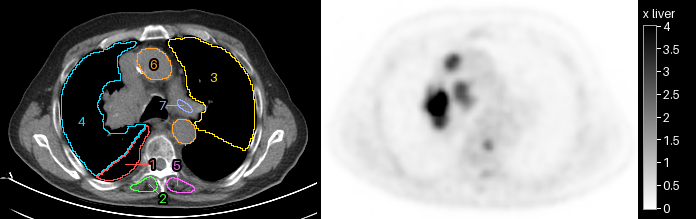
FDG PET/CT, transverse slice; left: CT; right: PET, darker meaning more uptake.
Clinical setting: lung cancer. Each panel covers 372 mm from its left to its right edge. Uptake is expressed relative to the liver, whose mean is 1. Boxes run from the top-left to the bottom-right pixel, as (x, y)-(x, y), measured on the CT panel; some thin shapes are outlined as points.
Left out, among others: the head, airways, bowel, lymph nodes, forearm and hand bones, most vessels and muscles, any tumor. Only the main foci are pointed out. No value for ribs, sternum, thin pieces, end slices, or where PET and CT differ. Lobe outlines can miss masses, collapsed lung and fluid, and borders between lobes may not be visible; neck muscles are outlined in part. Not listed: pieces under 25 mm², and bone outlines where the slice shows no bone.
The slice passes through the chest.
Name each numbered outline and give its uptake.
1: right lower lobe
2: right deep back muscles, mean uptake 0.4 times the liver's
3: left upper lobe, mean uptake 0.2 times the liver's
4: right upper lobe, mean uptake 0.2 times the liver's
5: left deep back muscles, mean uptake 0.4 times the liver's
6: aorta, mean uptake 0.7 times the liver's
7: pulmonary artery
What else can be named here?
Left lower lobe: (182, 131)-(244, 180); mean uptake 0.2 times the liver's
Left scapula: outline (276, 130) (282, 131) (281, 139) (271, 143) (257, 166) (248, 174) (243, 175) (258, 162) (266, 150) (269, 138)
Right scapula: outline (36, 134) (42, 134) (46, 137) (49, 148) (56, 159) (67, 169) (74, 170) (78, 175) (77, 178) (71, 175) (55, 160) (47, 147) (40, 145) (36, 141) (34, 137)
Sternum: (140, 26)-(169, 40)
Vertebrae (parts of two levels): (134, 136)-(177, 182) and (158, 179)-(164, 191); mean uptake 1.0 times the liver's
Right ribs: (61, 63)-(74, 81) and (53, 103)-(60, 132) and (66, 150)-(82, 172) and (91, 180)-(116, 189)
Left ribs: (237, 56)-(252, 73) and (254, 90)-(261, 114) and (250, 130)-(260, 152) and (227, 165)-(246, 185)
An area of increased uptake lies in the chest, right of the midline, next to the right upper lobe, covering (101, 81)-(152, 130); peak above 4 times the liver's mean, the top of the scale. There is a focus of increased uptake in the chest, right of the midline, next to the aorta and the right upper lobe (peak uptake 3.1 times the liver's mean), at (123, 53)-(138, 72).